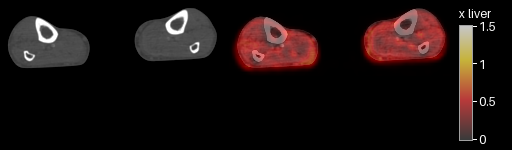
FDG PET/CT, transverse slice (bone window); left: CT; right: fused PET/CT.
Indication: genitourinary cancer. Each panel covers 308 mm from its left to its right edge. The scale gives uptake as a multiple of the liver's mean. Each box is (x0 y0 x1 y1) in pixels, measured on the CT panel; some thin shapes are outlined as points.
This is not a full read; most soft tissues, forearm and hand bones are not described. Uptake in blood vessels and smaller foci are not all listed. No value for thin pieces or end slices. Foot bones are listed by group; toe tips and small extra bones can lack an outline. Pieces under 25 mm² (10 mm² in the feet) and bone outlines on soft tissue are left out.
Lower legs.
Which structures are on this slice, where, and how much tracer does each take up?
[{"structure": "left fibula", "location": "(189 41 199 53)"}, {"structure": "right fibula", "location": "(23 50 34 61)"}, {"structure": "left tibia", "location": "(165 9 188 35)", "uptake": "mean uptake 0.2 times the liver's"}, {"structure": "right tibia", "location": "(34 18 57 44)", "uptake": "mean uptake 0.2 times the liver's"}]